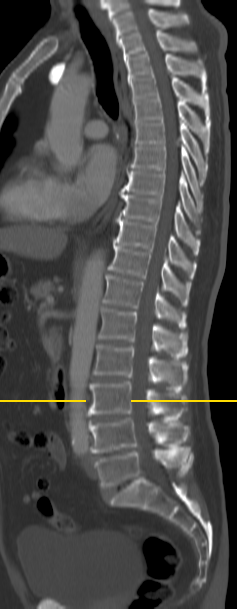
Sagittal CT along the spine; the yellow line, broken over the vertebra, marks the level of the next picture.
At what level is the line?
The line crosses the L3 vertebral body.
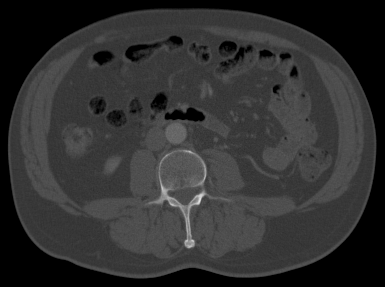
Axial CT, bone window.
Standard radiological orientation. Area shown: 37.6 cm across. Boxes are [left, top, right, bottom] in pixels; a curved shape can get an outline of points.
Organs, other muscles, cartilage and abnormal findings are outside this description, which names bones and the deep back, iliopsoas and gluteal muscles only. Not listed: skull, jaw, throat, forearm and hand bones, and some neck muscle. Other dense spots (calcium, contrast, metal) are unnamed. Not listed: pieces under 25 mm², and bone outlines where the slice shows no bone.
Structures:
- L3 vertebra: outline 177,149 196,152 207,171 202,184 167,191 169,197 184,206 197,194 205,192 199,204 191,206 188,216 193,247 184,245 186,222 180,208 169,204 167,199 149,202 161,195 160,160
- Left deep back muscles: [195, 205, 260, 255]
- Right deep back muscles: [114, 211, 182, 255]
- Left psoas: [211, 151, 240, 190]
- Right psoas: [131, 151, 154, 193]